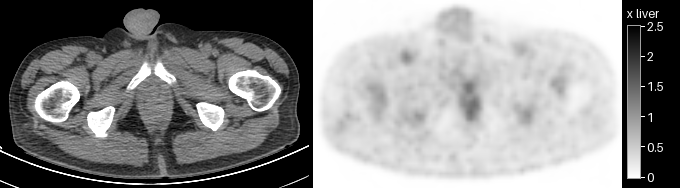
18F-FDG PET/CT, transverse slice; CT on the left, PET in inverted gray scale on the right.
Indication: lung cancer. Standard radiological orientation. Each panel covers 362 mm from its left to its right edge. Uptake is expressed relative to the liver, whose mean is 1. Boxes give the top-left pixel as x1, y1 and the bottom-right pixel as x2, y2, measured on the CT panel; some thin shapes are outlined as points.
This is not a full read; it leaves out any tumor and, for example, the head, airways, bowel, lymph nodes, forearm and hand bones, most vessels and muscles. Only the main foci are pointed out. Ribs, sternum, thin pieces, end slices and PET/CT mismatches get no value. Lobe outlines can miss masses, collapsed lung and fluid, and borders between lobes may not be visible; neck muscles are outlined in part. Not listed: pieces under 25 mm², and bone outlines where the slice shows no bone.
The slice passes through the pelvis.
Left gluteus maximus x1=175 y1=115 x2=276 y2=163: mean uptake 0.3 times the liver's. Right gluteus maximus x1=38 y1=127 x2=145 y2=164: mean uptake 0.4 times the liver's. Left iliopsoas x1=218 y1=53 x2=244 y2=69: mean uptake 0.4 times the liver's. The right iliopsoas is at x1=66 y1=66 x2=86 y2=84, mean uptake 0.4 times the liver's. Left ischium x1=197 y1=102 x2=223 y2=130: mean uptake 0.8 times the liver's. The left pubic bone is at x1=154 y1=62 x2=175 y2=85. The right ischium is at x1=88 y1=106 x2=114 y2=137, mean uptake 0.7 times the liver's. The right pubic bone is at x1=127 y1=63 x2=150 y2=89. Left femur, x1=229 y1=70 x2=279 y2=111, mean uptake 0.4 times the liver's. The right femur is at x1=34 y1=81 x2=79 y2=122, mean uptake 0.6 times the liver's.